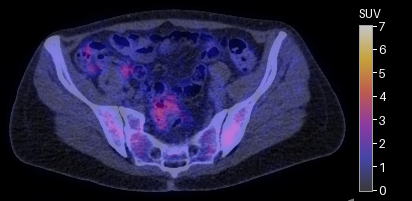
18F-FDG PET/CT, transverse slice; fused image.
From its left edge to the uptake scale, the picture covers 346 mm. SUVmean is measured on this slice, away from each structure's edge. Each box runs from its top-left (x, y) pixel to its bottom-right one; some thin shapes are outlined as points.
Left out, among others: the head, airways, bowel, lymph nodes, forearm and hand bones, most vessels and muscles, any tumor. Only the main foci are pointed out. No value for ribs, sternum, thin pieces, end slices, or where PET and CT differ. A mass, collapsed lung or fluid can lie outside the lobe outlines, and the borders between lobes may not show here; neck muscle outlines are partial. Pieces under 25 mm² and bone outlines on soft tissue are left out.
The slice passes through the pelvis.
[{"structure": "left iliac artery", "location": "(210, 81) to (217, 88)"}, {"structure": "left iliac vein", "location": "(212, 87) to (225, 100)"}, {"structure": "right iliac vein", "location": "(126, 90) to (132, 97)"}, {"structure": "right deep back muscles", "location": "(146, 167) to (159, 171)"}, {"structure": "left gluteus maximus", "location": "outline (292, 112) (303, 115) (296, 131) (263, 146) (239, 162) (224, 165) (250, 135)", "uptake": "SUVmean 0.6"}, {"structure": "right gluteus maximus", "location": "outline (56, 115) (94, 133) (125, 158) (134, 167) (134, 173) (121, 171) (64, 139) (53, 126)", "uptake": "SUVmean 0.5"}, {"structure": "left gluteus medius", "location": "outline (293, 52) (299, 52) (305, 63) (305, 97) (296, 105) (275, 112) (256, 128) (249, 129) (253, 112) (286, 77)", "uptake": "SUVmean 0.8"}, {"structure": "right gluteus medius", "location": "outline (39, 73) (45, 73) (94, 115) (99, 121) (100, 131) (46, 105) (36, 91)", "uptake": "SUVmean 0.7"}, {"structure": "left gluteus minimus", "location": "outline (284, 43) (291, 46) (285, 72) (280, 82) (265, 97) (261, 97) (275, 77) (278, 50)", "uptake": "SUVmean 0.9"}, {"structure": "right gluteus minimus", "location": "(46, 57) to (57, 80)"}, {"structure": "left iliacus", "location": "outline (269, 38) (272, 43) (262, 80) (248, 96) (233, 99) (229, 94) (229, 84) (255, 69)", "uptake": "SUVmean 0.7"}, {"structure": "left psoas", "location": "(210, 64) to (231, 85)", "uptake": "SUVmean 0.8"}, {"structure": "right iliopsoas", "location": "(67, 63) to (123, 103)", "uptake": "SUVmean 0.8"}, {"structure": "left ilium", "location": "outline (280, 32) (285, 32) (285, 37) (277, 50) (274, 77) (252, 104) (239, 142) (223, 156) (221, 132) (227, 110) (246, 100) (260, 85) (269, 65) (273, 41)", "uptake": "SUVmean 2.0"}, {"structure": "right ilium", "location": "outline (53, 35) (58, 37) (66, 69) (78, 91) (100, 106) (120, 107) (125, 130) (125, 156) (110, 145) (89, 104) (59, 80) (55, 61) (44, 45)", "uptake": "SUVmean 1.7"}, {"structure": "sacrum", "location": "(121, 107) to (225, 177)", "uptake": "SUVmean 1.7"}]